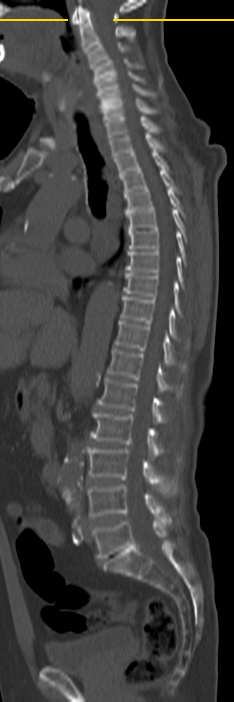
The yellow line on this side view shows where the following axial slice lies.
The line crosses the front arch of C1, the atlas.
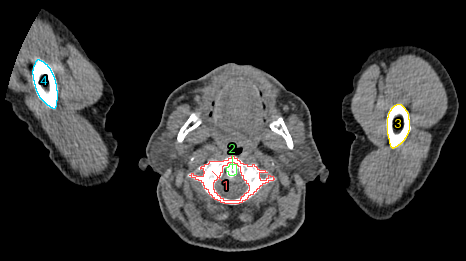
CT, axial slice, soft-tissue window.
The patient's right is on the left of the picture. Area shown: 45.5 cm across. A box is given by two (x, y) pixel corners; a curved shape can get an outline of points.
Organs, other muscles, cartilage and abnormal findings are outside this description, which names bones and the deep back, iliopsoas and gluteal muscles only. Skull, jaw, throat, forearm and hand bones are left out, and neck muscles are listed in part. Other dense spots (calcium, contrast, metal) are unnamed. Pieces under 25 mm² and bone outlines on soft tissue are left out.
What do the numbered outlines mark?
1: C1 vertebra
2: C2 vertebra
3: left humerus
4: right humerus